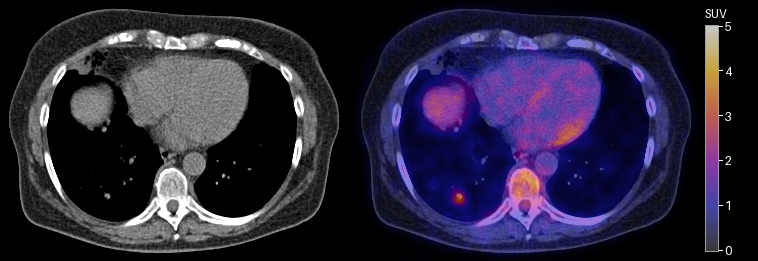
[18F]FDG PET/CT, axial view; CT on the left, PET fused with CT on the right.
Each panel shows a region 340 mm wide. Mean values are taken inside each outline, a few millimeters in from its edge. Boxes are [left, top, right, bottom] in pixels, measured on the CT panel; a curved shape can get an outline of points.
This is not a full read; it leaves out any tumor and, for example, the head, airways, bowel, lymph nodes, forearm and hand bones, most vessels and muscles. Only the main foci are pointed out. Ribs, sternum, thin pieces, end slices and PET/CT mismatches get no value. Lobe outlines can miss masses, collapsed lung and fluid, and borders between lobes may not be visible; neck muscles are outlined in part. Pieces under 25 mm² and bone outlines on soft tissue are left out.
Lower chest and upper abdomen.
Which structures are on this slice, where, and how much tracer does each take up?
| Structure | Location | Uptake |
|---|---|---|
| liver | [71, 90, 109, 124] | SUVmean 2.3 |
| left lower lobe | [194, 107, 295, 216] | SUVmean 0.5 |
| right lower lobe | [48, 74, 161, 221] | SUVmean 0.7 |
| right middle lobe | [93, 56, 103, 67] and [65, 71, 76, 76] and [88, 70, 96, 75] | - |
| left upper lobe | [237, 63, 292, 129] | SUVmean 0.3 |
| myocardium | outline 217,60 230,60 241,67 249,82 249,101 240,122 229,135 216,141 204,141 202,137 220,130 236,112 242,92 239,74 230,67 214,69 196,92 175,110 173,102 196,74 | SUVmean 2.1 |
| left atrium | [159, 114, 203, 146] | SUVmean 1.7 |
| right atrium | [124, 73, 170, 126] | SUVmean 1.4 |
| left ventricle | [176, 68, 241, 135] | SUVmean 1.6 |
| right ventricle | [144, 56, 216, 102] | SUVmean 1.4 |
| aorta | [182, 153, 206, 175] | SUVmean 1.4 |
| left deep back muscles | [179, 219, 221, 236] | SUVmean 1.0 |
| right deep back muscles | [131, 219, 170, 238] | SUVmean 1.0 |
| sternum | [161, 37, 186, 48] | - |
| vertebrae (parts of two levels) | [156, 168, 187, 215] and [161, 214, 183, 229] | SUVmean 3.0 |
| right ribs | [53, 67, 64, 86] and [40, 105, 49, 127] and [45, 154, 64, 199] and [123, 198, 158, 226] | - |
| left ribs | [248, 48, 261, 58] and [281, 67, 290, 81] and [294, 97, 303, 116] and [293, 139, 300, 167] and outline 188,197 205,211 228,219 257,215 238,224 213,223 189,208 | - |